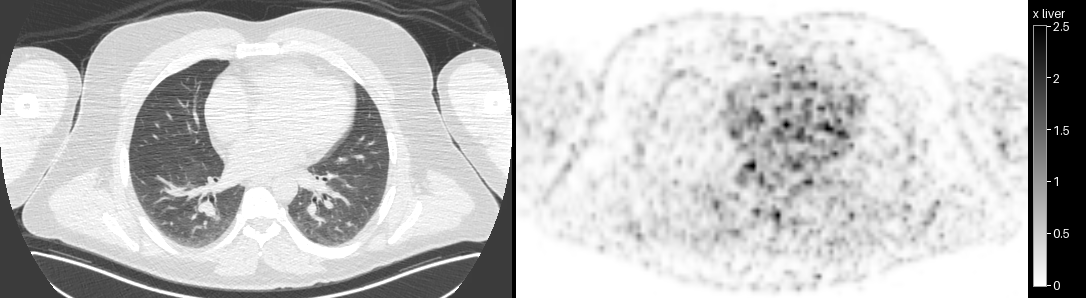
FDG PET/CT, transverse slice (lung window); CT on the left, PET in inverted gray scale on the right.
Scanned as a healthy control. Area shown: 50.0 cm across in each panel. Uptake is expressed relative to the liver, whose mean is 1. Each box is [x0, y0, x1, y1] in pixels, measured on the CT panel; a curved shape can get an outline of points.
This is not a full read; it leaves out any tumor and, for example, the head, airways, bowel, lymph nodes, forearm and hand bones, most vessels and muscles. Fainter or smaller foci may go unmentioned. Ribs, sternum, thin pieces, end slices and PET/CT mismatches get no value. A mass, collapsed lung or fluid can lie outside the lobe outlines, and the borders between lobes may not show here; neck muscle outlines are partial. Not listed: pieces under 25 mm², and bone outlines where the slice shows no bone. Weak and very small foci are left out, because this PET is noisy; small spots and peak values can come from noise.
Thoracic level.
Left lower lobe, [288, 165, 386, 245], mean uptake 0.4 times the liver's. The right lower lobe is at [130, 157, 243, 248], mean uptake 0.4 times the liver's. Right middle lobe [129, 60, 228, 167]: mean uptake 0.2 times the liver's. The left upper lobe is at [315, 80, 389, 182], mean uptake 0.2 times the liver's. Myocardium outline 317,78 334,79 344,87 350,99 350,117 344,132 330,148 312,152 304,146 322,138 337,120 337,96 328,89 320,89 294,112 280,108 280,103: mean uptake 0.8 times the liver's. Left atrium [231, 130, 302, 174]: mean uptake 0.9 times the liver's. The right atrium is at [206, 81, 250, 140], mean uptake 0.9 times the liver's. Left ventricle, [274, 90, 337, 146], mean uptake 1.0 times the liver's. Right ventricle [249, 63, 317, 103]: mean uptake 0.8 times the liver's. Aorta [273, 175, 297, 200] and [250, 105, 272, 127]: mean uptake 0.9 times the liver's. Left deep back muscles [266, 238, 305, 266]: mean uptake 0.2 times the liver's. Right deep back muscles, [221, 238, 256, 266], mean uptake 0.2 times the liver's. Left humerus, [484, 91, 507, 114], mean uptake 0.4 times the liver's. Right humerus [14, 93, 38, 117]: mean uptake 0.2 times the liver's. Left scapula at outline 418,202 421,204 421,210 416,220 394,242 390,243 389,239 409,217. Right scapula at outline 104,213 114,218 125,234 138,246 137,249 131,248 107,226 103,219. Sternum: [236, 42, 278, 57]. Vertebra at [243, 189, 277, 219] and [243, 224, 278, 245]. Right ribs at [149, 75, 165, 89] and [120, 149, 128, 185] and [210, 214, 244, 251] and [141, 220, 176, 252]. Left ribs: [337, 58, 362, 83] and [388, 133, 396, 163] and [378, 187, 394, 223] and outline 280,210 309,242 328,249 342,249 354,244 356,248 342,257 306,251 279,223.